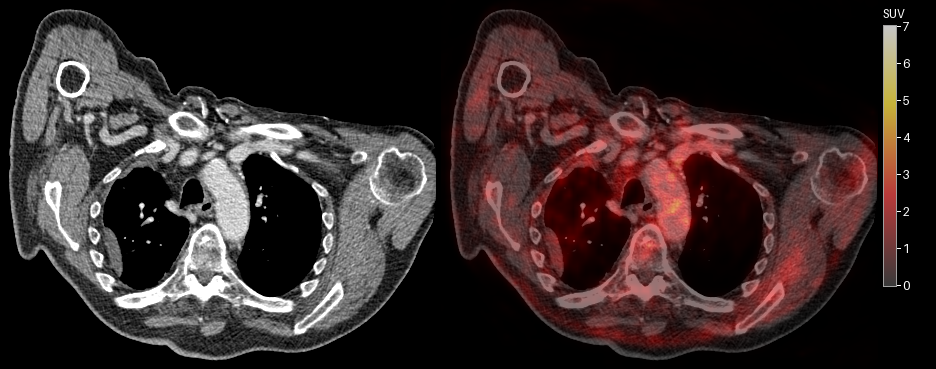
PET/CT with FDG, transverse slice; left: CT; right: fused PET/CT.
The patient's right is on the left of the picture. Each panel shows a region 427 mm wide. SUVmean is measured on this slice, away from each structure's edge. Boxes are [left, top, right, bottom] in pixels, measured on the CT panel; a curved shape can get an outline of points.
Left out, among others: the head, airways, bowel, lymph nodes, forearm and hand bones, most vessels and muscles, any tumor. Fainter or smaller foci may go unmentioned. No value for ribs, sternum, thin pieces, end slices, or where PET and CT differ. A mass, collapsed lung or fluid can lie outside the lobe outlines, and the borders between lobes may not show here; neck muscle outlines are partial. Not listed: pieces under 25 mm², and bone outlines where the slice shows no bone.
The slice passes through the chest.
| Structure | Location | Uptake |
|---|---|---|
| lower lobe of the left lung | [239, 237, 313, 294] | mean SUV 0.1 |
| lower lobe of the right lung | [119, 243, 179, 288] | mean SUV 0.3 |
| upper lobe of the left lung | [243, 155, 321, 254] | mean SUV 0.5 |
| upper lobe of the right lung | [105, 167, 188, 263] | mean SUV 0.8 |
| aorta | [203, 166, 248, 240] | mean SUV 2.2 |
| left paraspinal muscles | [208, 300, 244, 325] | mean SUV 0.6 |
| right paraspinal muscles | [162, 297, 196, 320] | mean SUV 0.8 |
| left clavicle | [241, 124, 301, 139] | - |
| right clavicle | [171, 112, 204, 137] | mean SUV 1.5 |
| left humerus | [370, 147, 426, 204] | mean SUV 1.0 |
| right humerus | [56, 61, 89, 97] | mean SUV 0.6 |
| left scapula | outline 338,281 342,288 339,301 304,331 296,332 296,324 313,311 and [357, 152, 365, 159] | mean SUV 1.5 |
| right scapula | outline 53,181 58,181 61,185 60,225 77,243 75,249 59,230 55,214 45,198 45,187 48,182 | mean SUV 1.2 |
| vertebrae (parts of three levels) | [193, 224, 224, 243] and [185, 240, 225, 270] and [169, 275, 236, 302] | mean SUV 1.4 |
| right ribs | [136, 141, 159, 154] and [103, 169, 119, 182] and [91, 203, 99, 217] and [89, 227, 99, 243] and [91, 251, 102, 267] and [97, 274, 113, 291] and [117, 279, 168, 307] | - |
| left ribs | [271, 154, 298, 171] and [313, 183, 327, 196] and [322, 214, 332, 228] and [323, 235, 332, 253] and [314, 258, 324, 273] and [234, 279, 292, 311] and [300, 280, 316, 296] | - |